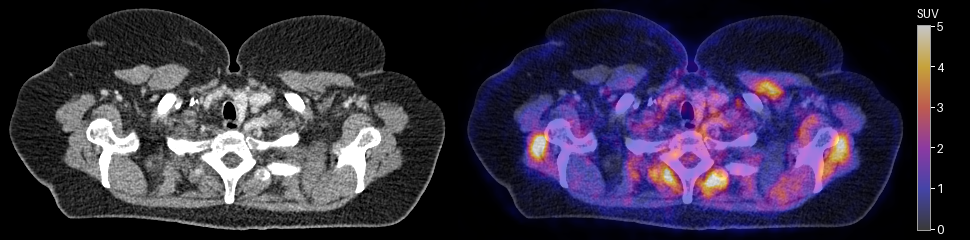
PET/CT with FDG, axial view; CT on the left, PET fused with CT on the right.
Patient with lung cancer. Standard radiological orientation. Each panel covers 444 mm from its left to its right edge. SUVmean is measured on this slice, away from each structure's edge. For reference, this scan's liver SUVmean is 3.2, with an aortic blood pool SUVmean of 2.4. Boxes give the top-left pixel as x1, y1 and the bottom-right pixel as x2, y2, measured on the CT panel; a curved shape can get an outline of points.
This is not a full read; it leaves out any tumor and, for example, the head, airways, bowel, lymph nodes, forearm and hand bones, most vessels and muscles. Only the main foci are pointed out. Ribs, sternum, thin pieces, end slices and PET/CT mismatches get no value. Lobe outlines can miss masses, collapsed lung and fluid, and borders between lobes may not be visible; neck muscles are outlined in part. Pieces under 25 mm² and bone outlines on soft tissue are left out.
Level of the thoracic inlet.
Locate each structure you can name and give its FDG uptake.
Outlined structures:
Left thyroid lobe: x1=228 y1=90 x2=247 y2=117; SUVmean about 1.9, below the liver
Right thyroid lobe: x1=214 y1=91 x2=222 y2=96
Left deep back muscles: x1=238 y1=175 x2=266 y2=200
Right deep back muscles: x1=193 y1=169 x2=223 y2=197; SUVmean about 2.2 outside the focus
Left clavicle: x1=285 y1=93 x2=304 y2=111
Right clavicle: x1=158 y1=94 x2=175 y2=115
Left scapula: x1=335 y1=126 x2=380 y2=192; SUVmean about 1.4
Right scapula: x1=87 y1=118 x2=137 y2=187; SUVmean about 1.4
Vertebrae (parts of three levels): x1=215 y1=130 x2=243 y2=140 and outline 215,140 221,144 243,141 255,161 235,181 232,202 224,199 226,183 218,170 201,159 202,155 212,151 and x1=256 y1=169 x2=269 y2=179; SUVmean about 1.9
Right rib: x1=169 y1=138 x2=211 y2=154
Left ribs: x1=249 y1=134 x2=297 y2=148 and x1=268 y1=164 x2=298 y2=174
There is a focus of increased uptake at the level of the lower neck, 15 cm right of the midline, next to the right scapula (peak over SUV 5, where the scale ends), at x1=74 y1=136 x2=87 y2=156. There is a focus of increased uptake at the edge of the left deep back muscles (peak over SUV 5, where the scale ends), at x1=247 y1=174 x2=266 y2=186. A focus of increased uptake lies in the right deep back muscles, at x1=206 y1=169 x2=215 y2=182; peak over SUV 5, where the scale ends. Focal uptake at the level of the lower neck, 15 cm left of the midline, next to the left scapula, at x1=376 y1=138 x2=387 y2=158: peak over SUV 5, where the scale ends. There is a focus of increased uptake in the lower neck, left of the midline (peak SUV 4.6 in this picture), at x1=308 y1=84 x2=317 y2=92. At the edge of a vertebra, degenerative change or muscle can take up FDG; infection, inflammation or a tumor can look the same.